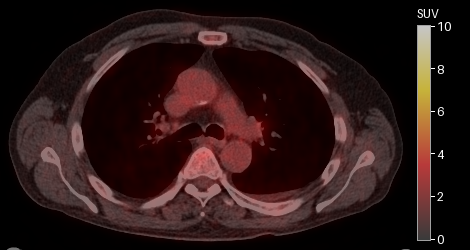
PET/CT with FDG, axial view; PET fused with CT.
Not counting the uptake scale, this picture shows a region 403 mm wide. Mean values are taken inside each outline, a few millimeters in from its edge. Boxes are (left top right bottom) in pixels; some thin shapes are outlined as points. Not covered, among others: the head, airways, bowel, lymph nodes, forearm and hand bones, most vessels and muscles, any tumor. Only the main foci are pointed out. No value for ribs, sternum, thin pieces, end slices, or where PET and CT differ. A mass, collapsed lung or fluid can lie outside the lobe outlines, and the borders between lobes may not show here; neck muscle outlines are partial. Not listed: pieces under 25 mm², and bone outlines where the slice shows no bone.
Chest.
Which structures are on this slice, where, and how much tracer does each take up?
| Structure | Location | Uptake |
|---|---|---|
| left lower lobe | (233 164 312 193) | SUVmean about 0.9 |
| right lower lobe | (122 190 158 197) and (160 159 184 189) | - |
| left upper lobe | (214 48 333 178) | SUVmean about 0.6 |
| right upper lobe | (82 44 201 194) | SUVmean about 0.6 |
| aorta | (177 68 216 103) and (220 139 252 172) | SUVmean about 2.1 |
| pulmonary artery | (217 93 253 138) | SUVmean about 2.1 |
| left deep back muscles | (208 198 241 220) | SUVmean about 0.8 |
| right deep back muscles | (165 196 198 218) | SUVmean about 0.9 |
| left scapula | outline 366,151 373,155 371,163 358,168 344,189 318,211 316,209 318,204 329,200 340,191 359,157 | - |
| right scapula | outline 47,147 56,153 62,175 69,185 77,193 86,197 95,206 96,211 71,191 54,163 42,158 41,153 | - |
| sternum | (198 31 226 45) | - |
| vertebrae (parts of two levels) | (185 147 221 178) and (208 184 218 189) and (185 187 219 204) and (225 199 232 203) | SUVmean about 2.3 |
| right ribs | (87 50 124 90) and (73 124 82 155) and (145 173 184 206) and (90 176 122 204) | - |
| left ribs | (299 62 327 92) and (334 118 344 141) and (322 161 338 186) and outline 222,176 235,190 259,202 300,203 283,214 257,211 239,204 220,181 | - |